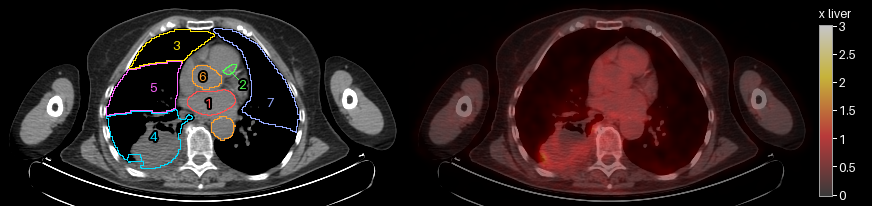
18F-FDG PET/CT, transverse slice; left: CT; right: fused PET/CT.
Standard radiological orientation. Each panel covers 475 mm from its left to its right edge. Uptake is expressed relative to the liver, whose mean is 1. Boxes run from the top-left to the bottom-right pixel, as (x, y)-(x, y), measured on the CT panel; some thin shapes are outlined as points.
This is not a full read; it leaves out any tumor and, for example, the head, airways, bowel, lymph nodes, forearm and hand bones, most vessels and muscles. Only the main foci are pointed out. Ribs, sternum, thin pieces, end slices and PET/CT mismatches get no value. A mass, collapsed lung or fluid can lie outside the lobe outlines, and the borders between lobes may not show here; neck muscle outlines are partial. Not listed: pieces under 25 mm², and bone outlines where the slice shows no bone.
The slice passes through the chest.
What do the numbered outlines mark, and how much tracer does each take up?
1: left atrium, about 0.7 x liver
2: pulmonary artery
3: upper lobe of the right lung, about 0.2 x liver
4: lower lobe of the right lung, about 0.5 x liver
5: middle lobe of the right lung, about 0.3 x liver
6: aorta, about 0.7 x liver
7: upper lobe of the left lung, about 0.2 x liver
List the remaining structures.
Lower lobe of the left lung: (214, 110)-(295, 173); about 0.4 x liver
Right atrium: (179, 58)-(193, 87)
Top of the right ventricular outflow tract or start of the pulmonary artery: (209, 46)-(237, 69); about 0.7 x liver
Left paraspinal muscles: (204, 172)-(232, 184)
Right paraspinal muscles: (166, 171)-(195, 183); about 0.5 x liver
Left humerus: (342, 88)-(356, 108); about 0.1 x liver
Right humerus: (47, 96)-(62, 116); about 0.2 x liver
Sternum: (186, 21)-(213, 29)
Vertebra: (179, 128)-(215, 175); about 0.8 x liver
Right ribs: (126, 45)-(141, 69) and (105, 86)-(112, 98) and (100, 106)-(104, 117) and (103, 127)-(109, 140) and (110, 146)-(118, 160) and (127, 169)-(145, 176)
Left ribs: (247, 33)-(269, 55) and (288, 83)-(296, 96) and (300, 110)-(304, 121) and (296, 131)-(300, 143) and (281, 152)-(291, 166) and (248, 174)-(267, 179)